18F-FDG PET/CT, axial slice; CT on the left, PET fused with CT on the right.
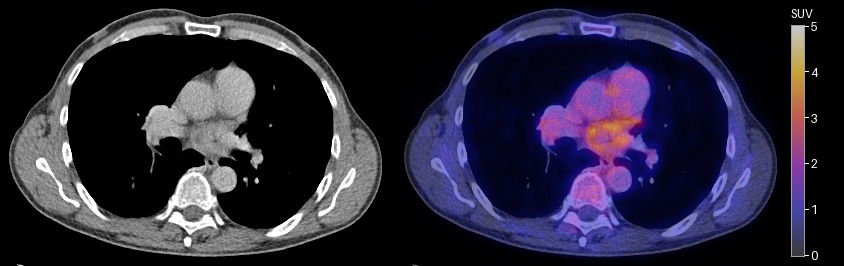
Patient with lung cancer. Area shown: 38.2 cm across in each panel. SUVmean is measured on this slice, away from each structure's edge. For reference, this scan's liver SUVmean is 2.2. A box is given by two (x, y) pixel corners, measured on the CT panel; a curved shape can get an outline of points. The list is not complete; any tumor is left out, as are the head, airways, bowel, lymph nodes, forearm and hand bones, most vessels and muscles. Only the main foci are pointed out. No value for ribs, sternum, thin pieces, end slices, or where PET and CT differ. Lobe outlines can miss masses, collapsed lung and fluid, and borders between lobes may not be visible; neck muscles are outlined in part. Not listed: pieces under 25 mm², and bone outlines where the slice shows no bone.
Chest.
Left lower lobe, (218, 140)-(331, 227), SUVmean 0.3, well below the liver. Right lower lobe, (72, 136)-(203, 216), SUVmean 0.4, well below the liver. Left upper lobe, (221, 40)-(331, 152), SUVmean 0.4, well below the liver. Right upper lobe (67, 36)-(229, 149): SUVmean 0.3, well below the liver. Left atrium: (199, 130)-(212, 144). The aorta is at (179, 80)-(215, 118) and (212, 165)-(237, 192), SUVmean 1.7, below the liver. The pulmonary artery is at (216, 70)-(254, 113) and (152, 119)-(182, 138) and (253, 153)-(263, 164), SUVmean 1.8, below the liver. Left deep back muscles, (196, 230)-(238, 247), SUVmean 0.8. Right deep back muscles (146, 225)-(182, 244): SUVmean 0.9. Left scapula at (319, 169)-(355, 215). The right scapula is at (36, 158)-(78, 205). The sternum is at (184, 22)-(220, 35). Vertebrae (parts of two levels), (173, 173)-(211, 209) and (169, 216)-(215, 232) and (184, 237)-(189, 246), SUVmean 1.9. Right ribs: (119, 33)-(129, 39) and (67, 63)-(81, 84) and (61, 108)-(68, 124) and (62, 143)-(71, 167) and (78, 183)-(108, 219) and (157, 199)-(173, 218). Left ribs at (279, 42)-(294, 53) and (323, 82)-(335, 105) and (332, 136)-(339, 158) and (316, 174)-(331, 201) and (213, 209)-(222, 223) and outline (296, 214) (302, 215) (288, 232) (280, 235) (266, 235) (273, 228).